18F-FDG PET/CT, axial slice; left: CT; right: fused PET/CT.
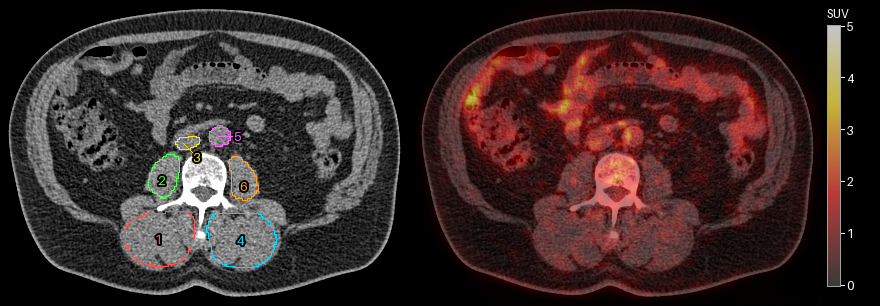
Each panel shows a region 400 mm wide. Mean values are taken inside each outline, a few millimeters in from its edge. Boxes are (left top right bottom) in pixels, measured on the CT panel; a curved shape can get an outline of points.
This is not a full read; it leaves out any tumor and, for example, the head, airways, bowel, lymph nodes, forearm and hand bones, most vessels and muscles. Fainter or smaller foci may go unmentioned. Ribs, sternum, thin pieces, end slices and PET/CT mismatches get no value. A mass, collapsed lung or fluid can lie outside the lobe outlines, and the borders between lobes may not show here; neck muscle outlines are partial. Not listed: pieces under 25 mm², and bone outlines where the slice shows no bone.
The slice passes through the abdomen.
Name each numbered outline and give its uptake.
1: right deep back muscles, SUVmean 0.7
2: right psoas, SUVmean 0.8
3: inferior vena cava, SUVmean 1.7
4: left deep back muscles, SUVmean 0.7
5: aorta, SUVmean 2.0
6: left psoas, SUVmean 0.7
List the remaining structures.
Vertebra: outline 199,153 218,157 224,164 222,196 228,202 225,207 221,201 206,207 201,224 199,207 194,204 182,201 159,209 160,205 170,204 182,196 185,189 183,165 189,157; SUVmean 2.0